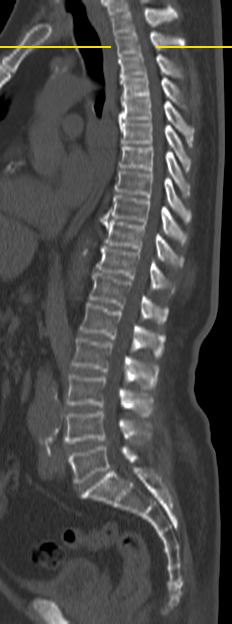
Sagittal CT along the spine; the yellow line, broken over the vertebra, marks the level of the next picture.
The line runs through the body of T2.
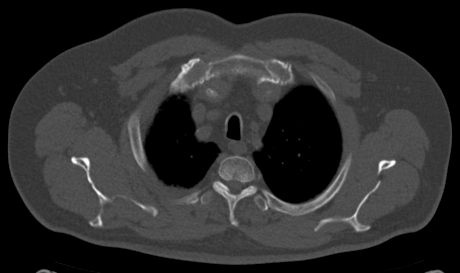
Axial CT, bone window.
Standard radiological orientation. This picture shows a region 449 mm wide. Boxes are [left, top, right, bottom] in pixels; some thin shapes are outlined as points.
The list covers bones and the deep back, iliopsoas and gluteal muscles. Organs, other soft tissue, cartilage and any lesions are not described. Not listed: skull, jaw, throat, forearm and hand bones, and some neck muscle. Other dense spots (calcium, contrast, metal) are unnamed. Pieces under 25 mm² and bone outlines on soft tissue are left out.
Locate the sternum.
At [207, 55, 270, 84].
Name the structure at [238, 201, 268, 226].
Left paraspinal muscles.
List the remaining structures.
Right scapula: outline 72,157 89,159 91,177 105,195 110,198 115,195 129,197 154,207 155,214 131,202 100,204 85,171 71,161 and [89, 211, 101, 226]
Right rib 3: [184, 193, 197, 201]
Left scapula: outline 383,159 392,159 395,163 379,173 378,186 357,214 358,220 369,228 357,230 347,221 332,220 315,229 324,218 347,217 355,211 376,184 377,166
Left rib 3: outline 349,158 339,189 313,211 292,215 269,206 264,191 287,204 313,201 334,183
Left rib 1: [280, 61, 293, 83]
T2: [218, 156, 254, 181] and outline 214,184 226,189 232,195 237,195 243,190 254,192 240,198 234,205 233,215 237,225 230,221 229,204 222,194 215,191
Right rib 1: [169, 59, 198, 92]
Part of T3: [255, 195, 266, 209] and [201, 193, 211, 201] and [244, 185, 256, 191] and [215, 182, 226, 188]
Right clavicle: [205, 88, 217, 97]
Right rib 2: [129, 113, 146, 169]
Right paraspinal muscles: [195, 196, 226, 223]
Left rib 2: [312, 76, 334, 104]